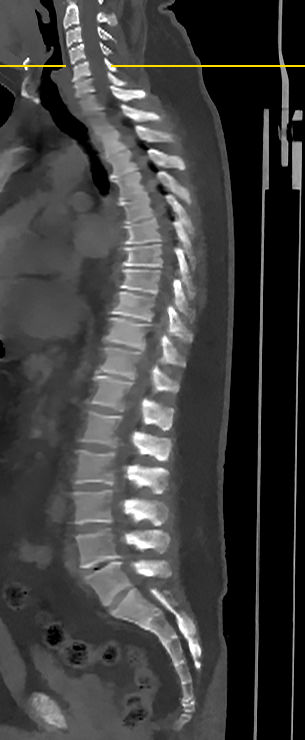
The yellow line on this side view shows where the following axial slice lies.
The line runs through the body of C5.
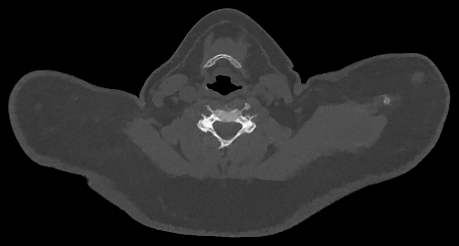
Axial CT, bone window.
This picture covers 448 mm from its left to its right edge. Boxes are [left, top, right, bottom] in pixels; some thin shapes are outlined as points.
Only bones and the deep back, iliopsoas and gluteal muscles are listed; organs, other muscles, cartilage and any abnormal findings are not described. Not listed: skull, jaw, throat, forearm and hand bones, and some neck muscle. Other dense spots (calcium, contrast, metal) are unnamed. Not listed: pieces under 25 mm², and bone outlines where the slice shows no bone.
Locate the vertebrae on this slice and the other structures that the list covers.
On this slice:
- C5 vertebra: [198, 105, 258, 123] and outline 199,121 210,125 213,132 225,142 229,142 251,122 255,122 256,127 252,133 237,136 232,146 219,152 216,137 209,132 201,132 196,127
- Left clavicle: [383, 98, 389, 103]